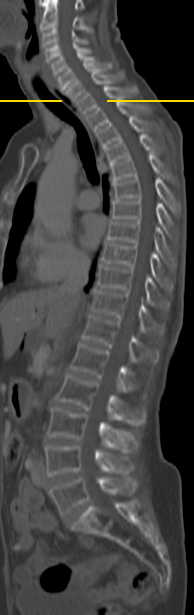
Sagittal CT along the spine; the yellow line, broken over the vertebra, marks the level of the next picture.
The line crosses the T1 vertebral body.
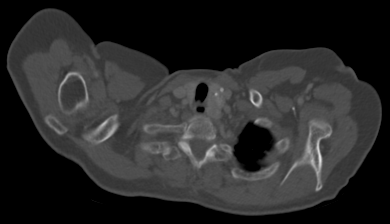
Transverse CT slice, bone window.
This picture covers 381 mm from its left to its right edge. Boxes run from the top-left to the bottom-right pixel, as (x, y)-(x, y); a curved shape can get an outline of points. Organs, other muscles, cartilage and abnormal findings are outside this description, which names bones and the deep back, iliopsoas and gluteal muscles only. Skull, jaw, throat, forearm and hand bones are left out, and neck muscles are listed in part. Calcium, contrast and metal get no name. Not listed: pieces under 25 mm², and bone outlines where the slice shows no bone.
Part of C7 at (190, 115)-(201, 120). T1 vertebra at outline (198, 121) (211, 122) (215, 137) (209, 140) (200, 137) (184, 139) (194, 157) (203, 161) (200, 167) (195, 167) (178, 142) (184, 140) (182, 135) (189, 125). Part of T2: (202, 145)-(228, 161) and (164, 147)-(180, 160). The left 1st rib is at (255, 118)-(271, 126). Left 2nd rib at (276, 139)-(288, 152) and (220, 143)-(230, 152). Left 3rd rib: outline (275, 162) (278, 162) (278, 166) (268, 177) (247, 180) (232, 175) (232, 171) (237, 174) (241, 170) (244, 173) (257, 173). Right 1st rib: (144, 124)-(165, 134). The right 2nd rib is at (142, 143)-(170, 152). The left clavicle is at (249, 89)-(261, 106). Right clavicle at (85, 115)-(119, 143). The right humerus is at (57, 72)-(89, 119). Left scapula: outline (317, 118) (325, 120) (331, 127) (330, 135) (319, 142) (322, 159) (320, 189) (315, 189) (315, 173) (307, 164) (292, 170) (279, 186) (294, 161) (304, 152) (310, 122). Right scapula: (45, 115)-(66, 134). Left deep back muscles: (201, 164)-(228, 187). Right deep back muscles: (164, 158)-(191, 181).